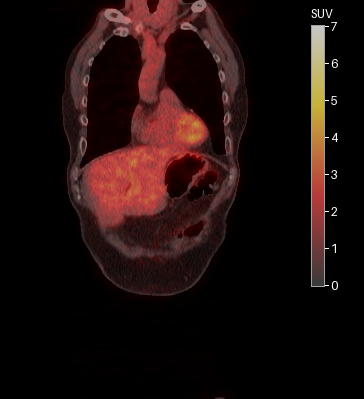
PET/CT with FDG, coronal view; PET fused with CT.
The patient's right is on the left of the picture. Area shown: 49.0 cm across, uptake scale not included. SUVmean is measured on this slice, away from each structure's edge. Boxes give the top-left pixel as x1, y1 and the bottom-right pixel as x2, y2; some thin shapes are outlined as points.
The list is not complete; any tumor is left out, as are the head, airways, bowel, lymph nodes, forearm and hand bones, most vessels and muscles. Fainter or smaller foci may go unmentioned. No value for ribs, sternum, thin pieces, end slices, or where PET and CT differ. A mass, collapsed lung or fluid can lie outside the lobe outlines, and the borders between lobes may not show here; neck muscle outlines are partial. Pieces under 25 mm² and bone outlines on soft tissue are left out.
The plane lies in the front part of the trunk.
Liver x1=80 y1=146 x2=183 y2=224: mean SUV 2.4. The lower lobe of the right lung is at x1=80 y1=157 x2=89 y2=164. Middle lobe of the right lung, x1=84 y1=99 x2=136 y2=158, mean SUV 0.3. Upper lobe of the left lung, x1=166 y1=30 x2=224 y2=153, mean SUV 0.3. Upper lobe of the right lung x1=88 y1=37 x2=140 y2=102: mean SUV 0.3. The stomach with its contents is at x1=163 y1=152 x2=207 y2=198, mean SUV 0.9. Left lobe of the thyroid x1=152 y1=0 x2=165 y2=27: mean SUV 1.9. Right lobe of the thyroid x1=140 y1=0 x2=151 y2=25: mean SUV 1.6. Heart muscle x1=176 y1=112 x2=209 y2=145: mean SUV 3.0. Right atrium, x1=129 y1=105 x2=143 y2=136, mean SUV 1.2. Left ventricle, x1=184 y1=118 x2=204 y2=141, mean SUV 3.4. Right ventricle x1=143 y1=99 x2=186 y2=147: mean SUV 1.9. The aorta is at x1=138 y1=51 x2=164 y2=102, mean SUV 1.8. Pulmonary artery, x1=160 y1=88 x2=177 y2=100, mean SUV 1.7. Left clavicle, x1=191 y1=0 x2=204 y2=12, mean SUV 0.6. Right clavicle, x1=105 y1=9 x2=128 y2=23 and x1=135 y1=22 x2=140 y2=31, mean SUV 0.8. Right ribs at x1=113 y1=28 x2=126 y2=36 and x1=99 y1=43 x2=104 y2=48 and x1=89 y1=58 x2=93 y2=65 and x1=84 y1=75 x2=88 y2=85 and x1=82 y1=97 x2=86 y2=106 and x1=80 y1=116 x2=87 y2=125 and x1=80 y1=137 x2=86 y2=151. Left ribs at x1=181 y1=22 x2=195 y2=31 and x1=204 y1=41 x2=208 y2=48 and x1=213 y1=54 x2=218 y2=63 and x1=219 y1=71 x2=223 y2=81 and x1=222 y1=92 x2=226 y2=102 and x1=223 y1=114 x2=228 y2=125 and x1=224 y1=137 x2=230 y2=149.